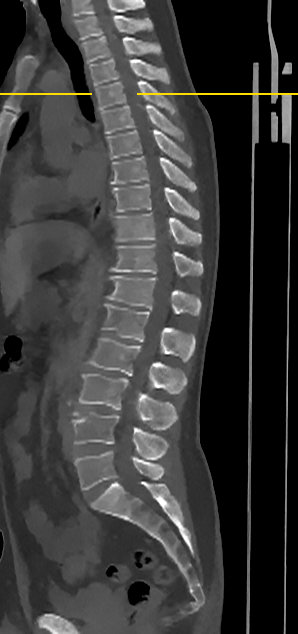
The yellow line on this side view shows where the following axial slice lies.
The slice is at T5.
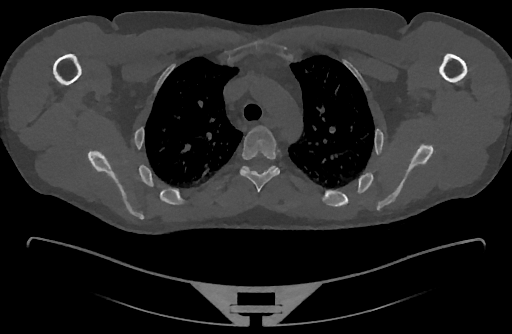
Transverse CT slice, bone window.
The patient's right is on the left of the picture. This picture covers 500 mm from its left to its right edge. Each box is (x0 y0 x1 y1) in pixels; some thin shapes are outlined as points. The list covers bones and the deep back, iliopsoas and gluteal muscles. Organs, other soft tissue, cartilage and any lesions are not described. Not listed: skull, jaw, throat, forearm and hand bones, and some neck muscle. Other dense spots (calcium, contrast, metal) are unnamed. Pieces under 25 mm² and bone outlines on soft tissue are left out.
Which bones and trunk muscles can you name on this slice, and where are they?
On this slice:
- T5 vertebra: (241 126 277 159) and outline 275,168 280,171 278,175 265,182 258,193 256,186 239,173 239,169 244,169 263,174 265,171 274,171
- Part of T6: (242 166 249 170)
- Left 2nd rib: (341 58 367 88)
- Left 3rd rib: (375 127 384 153)
- Left 4th rib: (358 172 373 193)
- Left 5th rib: (319 191 348 205)
- Right 2nd rib: (155 63 176 90)
- Right 3rd rib: (135 126 143 148)
- Right 4th rib: (138 164 151 185)
- Right 5th rib: (158 189 180 203)
- Sternum: outline 258,40 284,47 289,56 261,47 247,47 234,58 228,58 229,52
- Left humerus: (439 53 467 82)
- Right humerus: (52 53 82 85)
- Left scapula: outline 421,145 432,146 433,153 429,161 410,172 397,198 378,208 379,203 399,187
- Right scapula: outline 90,151 100,152 105,157 126,199 135,211 143,215 142,219 127,210 115,182 108,176 100,175 90,165 87,158
- Left deep back muscles: (263 180 300 208)
- Right deep back muscles: (218 180 253 208)